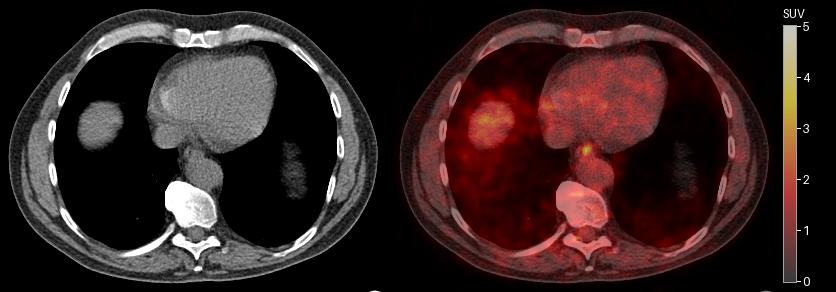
PET/CT with FDG, axial view; CT on the left, PET fused with CT on the right.
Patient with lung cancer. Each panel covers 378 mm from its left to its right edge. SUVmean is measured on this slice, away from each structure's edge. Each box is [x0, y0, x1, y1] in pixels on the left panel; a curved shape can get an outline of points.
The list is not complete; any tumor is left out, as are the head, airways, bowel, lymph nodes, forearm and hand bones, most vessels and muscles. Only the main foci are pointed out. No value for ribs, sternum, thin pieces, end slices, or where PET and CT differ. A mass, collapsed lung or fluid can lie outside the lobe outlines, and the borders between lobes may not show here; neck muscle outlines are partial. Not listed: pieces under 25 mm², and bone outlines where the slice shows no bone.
Lower chest and upper abdomen.
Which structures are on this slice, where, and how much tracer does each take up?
| Structure | Location | Uptake |
|---|---|---|
| liver | [84, 103, 116, 140] | - |
| left lower lobe | [220, 112, 336, 247] | SUVmean 0.3 |
| right lower lobe | [55, 106, 177, 248] | SUVmean 0.7 |
| right middle lobe | [63, 43, 174, 114] | SUVmean 0.4 |
| left upper lobe | [260, 41, 333, 125] | SUVmean 0.3 |
| myocardium | outline 243,57 260,58 273,72 276,83 273,108 256,136 242,144 224,145 204,134 200,114 224,74 | SUVmean 1.1 |
| right atrium | [147, 88, 196, 137] | SUVmean 1.3 |
| left ventricle | [212, 63, 266, 134] | SUVmean 1.2 |
| right ventricle | [166, 55, 240, 116] | SUVmean 1.3 |
| aorta | [186, 157, 223, 188] | SUVmean 1.3 |
| inferior vena cava | [154, 126, 182, 148] | - |
| left deep back muscles | [203, 249, 254, 268] | SUVmean 0.8 |
| right deep back muscles | [140, 248, 191, 270] | SUVmean 1.0 |
| sternum | [186, 32, 211, 46] | - |
| vertebrae (parts of two levels) | [167, 181, 216, 227] and [166, 189, 169, 205] and [175, 234, 183, 239] and [174, 238, 219, 257] | SUVmean 1.6 |
| right ribs | [87, 38, 106, 59] and [58, 83, 69, 107] and [49, 121, 56, 140] and [49, 165, 57, 185] and [61, 209, 85, 239] and outline 172,224 174,225 172,232 160,245 140,254 126,254 127,252 136,251 159,238 | - |
| left ribs | [292, 44, 317, 71] and [331, 94, 340, 117] and [337, 137, 343, 157] and [326, 177, 334, 202] and [274, 228, 316, 256] | - |